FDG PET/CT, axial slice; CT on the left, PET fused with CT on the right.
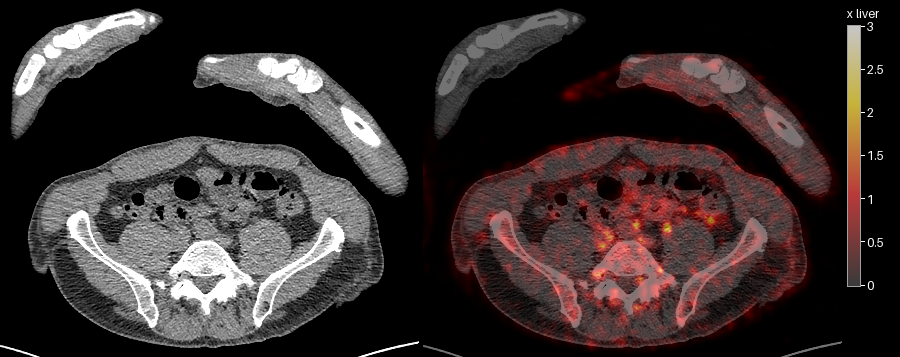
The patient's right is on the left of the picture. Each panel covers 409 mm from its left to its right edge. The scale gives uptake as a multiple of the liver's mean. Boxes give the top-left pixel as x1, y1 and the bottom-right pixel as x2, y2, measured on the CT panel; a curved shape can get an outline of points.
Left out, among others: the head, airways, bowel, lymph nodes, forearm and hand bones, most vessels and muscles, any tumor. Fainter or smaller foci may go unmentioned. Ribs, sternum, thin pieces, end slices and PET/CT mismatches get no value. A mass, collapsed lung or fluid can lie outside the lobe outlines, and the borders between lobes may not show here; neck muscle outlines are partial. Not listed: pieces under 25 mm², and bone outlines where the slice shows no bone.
The slice passes through the pelvis.
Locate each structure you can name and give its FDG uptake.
[{"structure": "left iliac artery", "location": "x1=200 y1=219 x2=216 y2=228"}, {"structure": "right iliac artery", "location": "x1=172 y1=224 x2=186 y2=232"}, {"structure": "left iliac vein", "location": "x1=194 y1=221 x2=231 y2=246", "uptake": "mean uptake 0.7 times the liver's"}, {"structure": "right iliac vein", "location": "x1=174 y1=233 x2=188 y2=249"}, {"structure": "left deep back muscles", "location": "x1=212 y1=304 x2=250 y2=337", "uptake": "mean uptake 0.2 times the liver's"}, {"structure": "right deep back muscles", "location": "x1=161 y1=300 x2=200 y2=337", "uptake": "mean uptake 0.2 times the liver's"}, {"structure": "right gluteus maximus", "location": "x1=114 y1=307 x2=137 y2=320"}, {"structure": "left gluteus medius", "location": "x1=275 y1=255 x2=333 y2=306", "uptake": "mean uptake 0.2 times the liver's"}, {"structure": "right gluteus medius", "location": "outline 69,243 76,243 119,275 130,287 134,305 124,305 90,282 70,254", "uptake": "mean uptake 0.2 times the liver's"}, {"structure": "left iliopsoas", "location": "x1=238 y1=221 x2=317 y2=271", "uptake": "mean uptake 0.2 times the liver's"}, {"structure": "right iliopsoas", "location": "x1=92 y1=221 x2=171 y2=269", "uptake": "mean uptake 0.2 times the liver's"}, {"structure": "left ilium", "location": "outline 328,218 334,219 342,230 339,251 329,252 286,278 274,293 271,311 259,326 255,325 252,310 261,283 267,276 305,255 317,242", "uptake": "mean uptake 0.5 times the liver's"}, {"structure": "right ilium", "location": "outline 78,210 85,210 88,215 89,229 102,251 117,263 142,275 150,284 157,307 153,328 138,312 137,298 126,279 90,254 70,234 67,219", "uptake": "mean uptake 0.6 times the liver's"}, {"structure": "sacrum", "location": "x1=157 y1=279 x2=165 y2=288"}, {"structure": "vertebra", "location": "x1=169 y1=241 x2=250 y2=311", "uptake": "mean uptake 0.7 times the liver's"}]